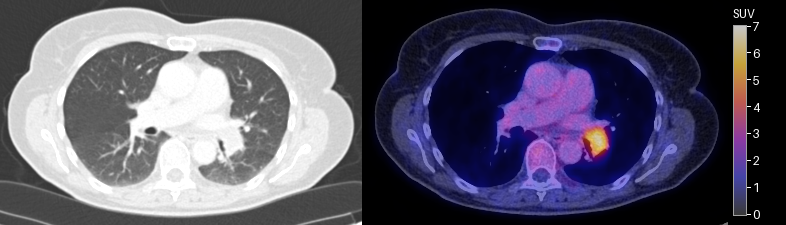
PET/CT with FDG, axial view (lung window); left: CT; right: fused PET/CT.
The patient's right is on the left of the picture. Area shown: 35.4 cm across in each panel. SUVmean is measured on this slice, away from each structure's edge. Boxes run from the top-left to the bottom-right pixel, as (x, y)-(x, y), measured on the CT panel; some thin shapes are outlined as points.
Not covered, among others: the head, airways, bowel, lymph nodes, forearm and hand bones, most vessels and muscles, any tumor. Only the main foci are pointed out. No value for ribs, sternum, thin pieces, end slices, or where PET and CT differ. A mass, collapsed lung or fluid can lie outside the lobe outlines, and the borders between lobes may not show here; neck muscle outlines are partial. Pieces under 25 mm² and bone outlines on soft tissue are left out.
Chest.
[{"structure": "left lower lobe", "location": "(198, 147)-(274, 184)", "uptake": "SUVmean about 0.9"}, {"structure": "right lower lobe", "location": "(74, 128)-(170, 186)", "uptake": "SUVmean about 0.8"}, {"structure": "left upper lobe", "location": "(198, 50)-(290, 152)", "uptake": "SUVmean about 0.6"}, {"structure": "right upper lobe", "location": "(63, 42)-(185, 146)", "uptake": "SUVmean about 0.5"}, {"structure": "aorta", "location": "(158, 61)-(194, 97) and (192, 139)-(216, 163)", "uptake": "SUVmean about 2.2"}, {"structure": "pulmonary artery", "location": "(137, 68)-(223, 127)", "uptake": "SUVmean about 2.3"}, {"structure": "left deep back muscles", "location": "(180, 190)-(214, 204)", "uptake": "SUVmean about 1.2"}, {"structure": "right deep back muscles", "location": "(138, 190)-(170, 204)", "uptake": "SUVmean about 1.1"}, {"structure": "left scapula", "location": "(272, 144)-(310, 180)"}, {"structure": "right scapula", "location": "(41, 129)-(67, 170)"}, {"structure": "sternum", "location": "(167, 37)-(195, 50)"}, {"structure": "vertebrae (parts of two levels)", "location": "(143, 139)-(194, 192) and (171, 192)-(179, 198)", "uptake": "SUVmean about 2.5"}, {"structure": "right ribs", "location": "(78, 52)-(94, 66) and (58, 88)-(65, 104) and (58, 124)-(63, 138) and (67, 148)-(77, 166) and (91, 178)-(111, 192)"}, {"structure": "left ribs", "location": "(265, 61)-(280, 75) and (289, 92)-(296, 104) and (288, 116)-(294, 131) and (277, 145)-(285, 163) and (244, 175)-(262, 189)"}]
A focus of increased uptake lies in the chest, left of the midline, next to the left upper lobe, at (218, 128)-(240, 154); peak SUV 6.6 in this picture.